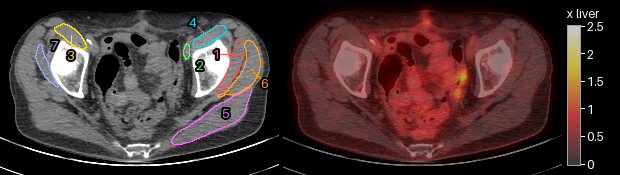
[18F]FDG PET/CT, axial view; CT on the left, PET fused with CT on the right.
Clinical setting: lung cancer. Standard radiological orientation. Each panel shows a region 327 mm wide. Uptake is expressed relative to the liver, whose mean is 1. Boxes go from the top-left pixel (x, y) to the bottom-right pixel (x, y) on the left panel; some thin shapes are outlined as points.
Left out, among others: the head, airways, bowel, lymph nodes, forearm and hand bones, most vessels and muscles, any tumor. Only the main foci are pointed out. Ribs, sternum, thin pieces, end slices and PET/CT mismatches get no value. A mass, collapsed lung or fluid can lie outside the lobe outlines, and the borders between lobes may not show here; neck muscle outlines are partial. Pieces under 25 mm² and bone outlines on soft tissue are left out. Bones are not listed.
Pelvis.
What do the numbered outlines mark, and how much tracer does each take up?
1: left gluteus minimus, about 0.3 x liver
2: left external iliac or femoral vein
3: right iliopsoas muscle, about 0.4 x liver
4: left iliopsoas muscle, about 0.3 x liver
5: left gluteus maximus, about 0.3 x liver
6: left gluteus medius, about 0.3 x liver
7: right gluteus minimus
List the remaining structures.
Left external iliac or femoral artery: (186, 36) to (193, 44)
Right external iliac or femoral artery: (86, 35) to (93, 43)
Right external iliac or femoral vein: (91, 42) to (98, 54)
Right gluteus maximus: outline (24, 87) (91, 126) (104, 135) (113, 147) (107, 148) (40, 127) (32, 116); about 0.3 x liver
Right gluteus medius: (16, 43) to (47, 95); about 0.3 x liver